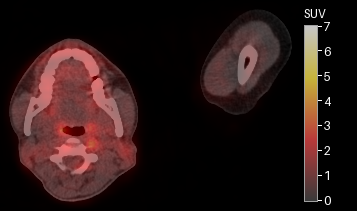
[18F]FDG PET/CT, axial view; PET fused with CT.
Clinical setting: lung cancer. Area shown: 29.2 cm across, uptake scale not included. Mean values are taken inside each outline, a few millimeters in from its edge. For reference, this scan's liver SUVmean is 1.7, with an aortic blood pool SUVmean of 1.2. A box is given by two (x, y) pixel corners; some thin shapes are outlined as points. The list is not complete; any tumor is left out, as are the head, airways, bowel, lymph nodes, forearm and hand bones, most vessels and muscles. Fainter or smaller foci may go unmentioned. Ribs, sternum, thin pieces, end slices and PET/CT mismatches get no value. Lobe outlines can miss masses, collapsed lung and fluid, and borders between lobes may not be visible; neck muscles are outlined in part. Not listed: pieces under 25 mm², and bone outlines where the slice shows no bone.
Level of the upper cervical spine.
Left humerus, (238, 44)-(256, 84), mean SUV 0.7. Cervical vertebrae (parts of two levels) at (68, 138)-(77, 142) and (51, 144)-(96, 162) and (75, 163)-(88, 173).
There is a focus of increased uptake at the level of the upper neck, left of the midline, next to the spine (SUV up to 3.1 here), at (87, 139)-(96, 148). There is a focus of increased uptake at the level of the upper neck, right of the midline, in front of the spine (SUV up to 3.0 here), at (59, 126)-(66, 133). A focus of increased uptake lies at the level of the upper neck, left of the midline, in front of the spine, at (89, 125)-(92, 131); SUV up to 2.7 here.